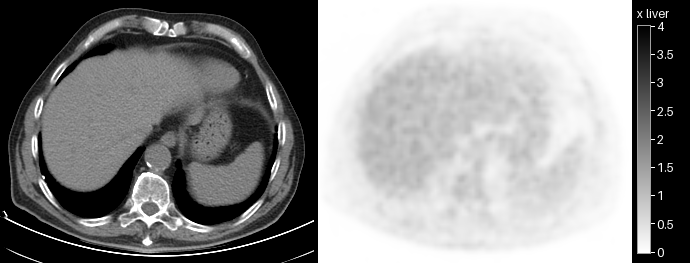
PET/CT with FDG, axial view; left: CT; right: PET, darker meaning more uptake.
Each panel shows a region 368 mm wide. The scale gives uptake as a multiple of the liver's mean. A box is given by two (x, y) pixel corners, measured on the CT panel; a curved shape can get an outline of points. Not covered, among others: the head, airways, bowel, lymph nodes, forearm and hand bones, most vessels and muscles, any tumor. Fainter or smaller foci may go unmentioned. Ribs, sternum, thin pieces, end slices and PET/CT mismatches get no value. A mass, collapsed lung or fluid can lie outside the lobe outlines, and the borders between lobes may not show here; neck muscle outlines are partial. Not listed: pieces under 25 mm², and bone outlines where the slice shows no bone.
Level of the lung bases and upper abdomen.
[{"structure": "liver", "location": "(43, 53)-(203, 190)", "uptake": "here 1.0 times the whole liver's mean"}, {"structure": "left lower lobe", "location": "outline (275, 138) (276, 150) (266, 185) (247, 208) (233, 218) (211, 225) (195, 222) (185, 216) (172, 189) (173, 178) (179, 168) (177, 163) (183, 172) (186, 194) (195, 202) (207, 208) (238, 205) (248, 200) (262, 184) (271, 162)", "uptake": "mean uptake 0.4 times the liver's"}, {"structure": "right lower lobe", "location": "outline (139, 147) (143, 149) (131, 170) (124, 196) (115, 207) (98, 217) (80, 216) (67, 209) (50, 189) (40, 168) (42, 155) (44, 167) (59, 186) (72, 192) (94, 192) (108, 185)", "uptake": "mean uptake 0.5 times the liver's"}, {"structure": "right middle lobe", "location": "(89, 46)-(107, 54) and (62, 67)-(71, 75)"}, {"structure": "spleen", "location": "(189, 142)-(262, 204)", "uptake": "mean uptake 0.7 times the liver's"}, {"structure": "stomach", "location": "(190, 104)-(230, 160)", "uptake": "mean uptake 0.8 times the liver's"}, {"structure": "right ventricle", "location": "(200, 61)-(237, 90)", "uptake": "mean uptake 0.5 times the liver's"}, {"structure": "aorta", "location": "(144, 145)-(171, 169)", "uptake": "mean uptake 0.7 times the liver's"}, {"structure": "inferior vena cava", "location": "(136, 127)-(151, 140)"}, {"structure": "left deep back muscles", "location": "(152, 225)-(194, 241)", "uptake": "mean uptake 0.3 times the liver's"}, {"structure": "right deep back muscles", "location": "(105, 223)-(143, 238)", "uptake": "mean uptake 0.4 times the liver's"}, {"structure": "sternum", "location": "(153, 22)-(176, 36)"}, {"structure": "vertebrae (parts of two levels)", "location": "(119, 173)-(177, 229) and (143, 238)-(150, 244)", "uptake": "mean uptake 0.8 times the liver's"}, {"structure": "right ribs", "location": "(51, 64)-(64, 83) and (35, 99)-(42, 117) and (32, 136)-(37, 157) and (39, 180)-(56, 206) and (82, 216)-(110, 226)"}, {"structure": "left ribs", "location": "(267, 85)-(276, 109) and (278, 123)-(284, 144) and (270, 161)-(278, 180) and (235, 201)-(261, 224) and (185, 219)-(205, 231)"}]